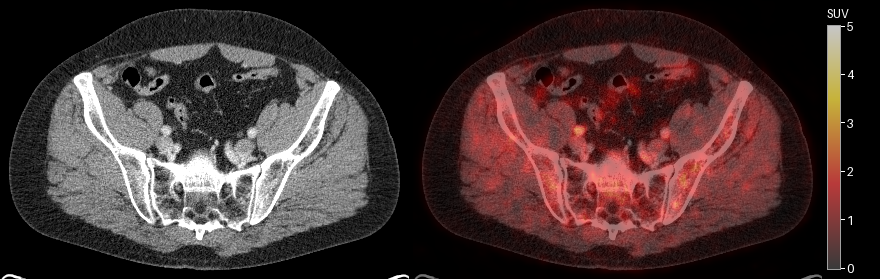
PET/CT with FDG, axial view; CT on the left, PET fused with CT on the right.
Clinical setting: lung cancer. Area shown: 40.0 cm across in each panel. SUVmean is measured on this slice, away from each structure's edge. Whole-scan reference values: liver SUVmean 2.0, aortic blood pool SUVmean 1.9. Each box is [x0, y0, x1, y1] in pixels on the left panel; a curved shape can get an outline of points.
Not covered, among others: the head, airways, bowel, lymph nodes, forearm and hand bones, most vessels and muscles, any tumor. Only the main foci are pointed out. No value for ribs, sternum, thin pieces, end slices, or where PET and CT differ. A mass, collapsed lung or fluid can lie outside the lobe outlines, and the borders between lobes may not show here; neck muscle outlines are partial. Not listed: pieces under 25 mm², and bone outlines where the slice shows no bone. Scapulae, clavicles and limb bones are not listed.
The slice passes through the pelvis.
Outlined structures:
- Left iliac artery: [248, 128, 256, 137]
- Right iliac artery: [162, 125, 170, 134]
- Left iliac vein: [236, 137, 253, 156]
- Right iliac vein: [156, 137, 172, 151]
- Left deep back muscles: [210, 231, 232, 247]; SUVmean 0.9
- Right deep back muscles: [162, 225, 192, 244]; SUVmean 1.1
- Left gluteus maximus: [248, 180, 364, 244]; SUVmean 0.7
- Right gluteus maximus: [48, 162, 155, 244]; SUVmean 0.8
- Left gluteus medius: outline 351,108 361,112 366,128 360,168 333,181 308,185 288,193 288,185 302,169 338,144 347,127; SUVmean 1.0
- Right gluteus medius: [48, 106, 121, 187]; SUVmean 1.2
- Left gluteus minimus: outline 338,94 343,95 347,102 346,116 338,136 320,156 302,164 302,158 321,141 331,103; SUVmean 1.2
- Right gluteus minimus: outline 73,91 81,102 84,121 106,148 106,153 93,147 74,128 70,96; SUVmean 1.2
- Left iliopsoas: [256, 85, 323, 153]; SUVmean 0.8
- Right iliopsoas: [97, 89, 161, 148]; SUVmean 0.8
- Left hip bone: outline 327,82 335,82 340,88 332,98 317,145 290,169 269,213 250,224 256,182 261,174 257,168 265,158 286,149 304,130; SUVmean 1.6
- Right hip bone: outline 82,72 92,75 93,90 109,130 128,148 143,152 147,158 144,164 149,172 147,193 152,222 142,218 134,207 116,157 85,121 84,100 74,84 74,77; SUVmean 1.5
- Sacrum: [148, 155, 258, 239]; SUVmean 1.3